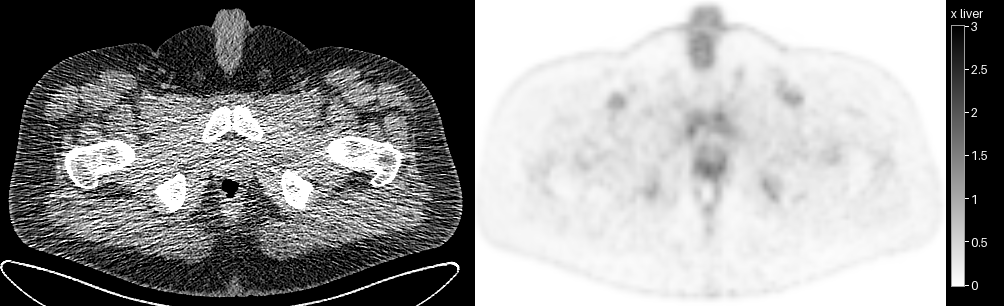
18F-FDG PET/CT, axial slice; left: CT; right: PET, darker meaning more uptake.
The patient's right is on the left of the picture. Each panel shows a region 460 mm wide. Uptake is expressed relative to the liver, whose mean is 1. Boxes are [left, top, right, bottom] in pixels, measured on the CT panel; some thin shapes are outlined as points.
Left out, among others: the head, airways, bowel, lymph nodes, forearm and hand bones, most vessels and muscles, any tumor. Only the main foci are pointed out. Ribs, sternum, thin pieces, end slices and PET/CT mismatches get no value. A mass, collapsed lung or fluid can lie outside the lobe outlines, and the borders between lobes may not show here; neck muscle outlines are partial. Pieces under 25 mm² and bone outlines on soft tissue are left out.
Pelvis.
Outlined structures:
- Left gluteus maximus: [258, 182, 420, 256]; mean uptake 0.2 times the liver's
- Right gluteus maximus: [55, 191, 209, 259]; mean uptake 0.2 times the liver's
- Left iliopsoas: [329, 100, 359, 129]; mean uptake 0.3 times the liver's
- Right iliopsoas: [107, 105, 134, 132]; mean uptake 0.3 times the liver's
- Left ischium: [281, 170, 312, 209]; mean uptake 0.7 times the liver's
- Left pubic bone: [233, 103, 263, 141]; mean uptake 1.1 times the liver's
- Right ischium: [155, 173, 186, 212]; mean uptake 0.6 times the liver's
- Right pubic bone: [201, 106, 231, 142]; mean uptake 1.1 times the liver's
- Left femur: [324, 136, 402, 186]; mean uptake 0.3 times the liver's
- Right femur: [65, 140, 135, 188]; mean uptake 0.4 times the liver's